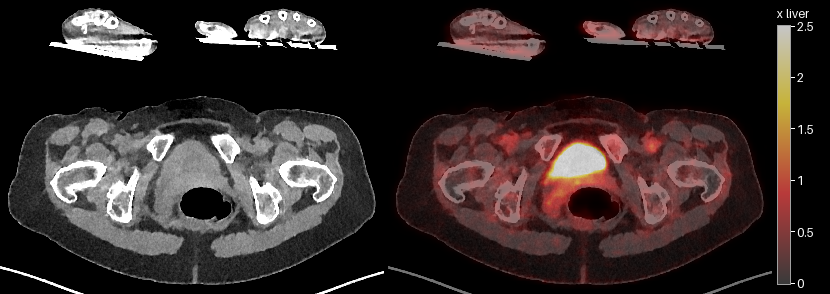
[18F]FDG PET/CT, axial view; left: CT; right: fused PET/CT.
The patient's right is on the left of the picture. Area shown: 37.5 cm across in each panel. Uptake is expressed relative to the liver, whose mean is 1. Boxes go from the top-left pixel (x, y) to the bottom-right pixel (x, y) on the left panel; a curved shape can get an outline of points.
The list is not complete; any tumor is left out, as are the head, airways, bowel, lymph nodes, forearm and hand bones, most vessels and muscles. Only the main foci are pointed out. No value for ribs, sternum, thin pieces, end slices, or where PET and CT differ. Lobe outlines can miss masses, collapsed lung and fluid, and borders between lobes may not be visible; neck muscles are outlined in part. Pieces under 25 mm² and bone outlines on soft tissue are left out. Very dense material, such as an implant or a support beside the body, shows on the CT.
The slice passes through the pelvis.
Urinary bladder, (163, 141) to (219, 175), peak over 2.5 x liver, where the scale ends. Left femoral vein at (256, 140) to (264, 148). Left gluteus maximus outline (315, 205) (326, 206) (324, 215) (315, 224) (272, 247) (232, 256) (219, 256) (216, 252) (216, 243) (224, 237) (271, 228): mean uptake 0.2 times the liver's. Right gluteus maximus, outline (62, 205) (92, 212) (127, 231) (172, 237) (177, 245) (167, 253) (136, 252) (70, 221) (64, 215), mean uptake 0.2 times the liver's. The left iliopsoas is at (276, 142) to (297, 158), mean uptake 0.3 times the liver's. Right iliopsoas at (88, 142) to (107, 158). Left ischium (249, 178) to (281, 224): mean uptake 0.3 times the liver's. The left pubic bone is at (208, 133) to (239, 163), mean uptake 0.7 times the liver's. Right ischium, (107, 170) to (138, 223), mean uptake 0.4 times the liver's. Right superior pubic ramus (148, 133) to (176, 161): mean uptake 0.5 times the liver's. Left femur (280, 159) to (337, 200): mean uptake 0.2 times the liver's. Right femur (50, 161) to (106, 203): mean uptake 0.2 times the liver's.